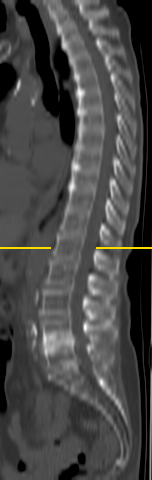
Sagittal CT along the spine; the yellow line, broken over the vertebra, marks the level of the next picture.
The line runs through the body of L1.
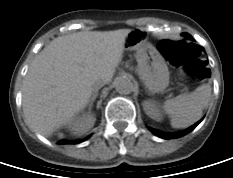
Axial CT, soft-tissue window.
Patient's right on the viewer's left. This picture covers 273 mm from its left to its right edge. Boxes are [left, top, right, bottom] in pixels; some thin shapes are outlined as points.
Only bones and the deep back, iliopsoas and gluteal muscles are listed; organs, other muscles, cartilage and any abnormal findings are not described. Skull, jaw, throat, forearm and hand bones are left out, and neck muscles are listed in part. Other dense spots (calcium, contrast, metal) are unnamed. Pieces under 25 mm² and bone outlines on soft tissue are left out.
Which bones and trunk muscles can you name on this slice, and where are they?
Structures:
- Part of T12: [120, 143, 125, 154]
- L1 vertebra: [104, 97, 143, 137]
- Left 9th rib: [209, 58, 214, 66]
- Left 10th rib: [214, 81, 218, 94]
- Left 11th rib: [193, 121, 203, 132]
- Left 12th rib: [152, 137, 163, 141]
- Right 9th rib: [22, 66, 26, 74]
- Right 10th rib: [16, 92, 20, 106]
- Right 11th rib: [37, 134, 50, 145]
- Right 12th rib: [76, 142, 88, 146]
- Left deep back muscles: [127, 136, 174, 155]
- Right deep back muscles: [71, 140, 117, 158]